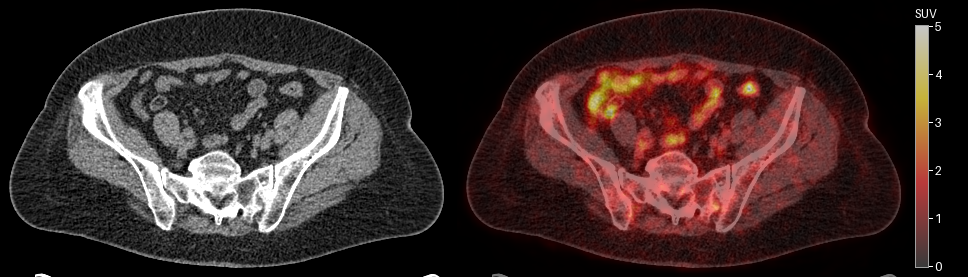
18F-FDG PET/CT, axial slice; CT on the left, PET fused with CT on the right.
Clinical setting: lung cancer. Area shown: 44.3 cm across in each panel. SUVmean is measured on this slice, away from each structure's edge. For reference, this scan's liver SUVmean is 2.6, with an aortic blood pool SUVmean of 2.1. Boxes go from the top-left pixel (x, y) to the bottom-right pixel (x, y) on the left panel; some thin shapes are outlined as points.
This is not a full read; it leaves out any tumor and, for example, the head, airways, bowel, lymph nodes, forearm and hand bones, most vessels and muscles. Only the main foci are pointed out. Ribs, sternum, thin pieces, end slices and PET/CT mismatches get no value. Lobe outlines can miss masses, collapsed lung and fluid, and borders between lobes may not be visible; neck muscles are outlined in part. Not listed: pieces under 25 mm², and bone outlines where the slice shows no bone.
Pelvic level.
Left iliac artery: (266, 129) to (272, 136). Right iliac artery: (183, 128) to (193, 138). Left iliac vein: (257, 136) to (270, 148). Right iliac vein: (179, 137) to (185, 144). Left deep back muscles (223, 220) to (247, 235): SUVmean about 1.0. The right deep back muscles are at (180, 211) to (212, 233), SUVmean about 1.0. Left gluteus maximus (285, 188) to (347, 225): SUVmean about 0.7. Right gluteus maximus: (125, 199) to (148, 218). Left gluteus medius, outline (365, 113) (369, 113) (378, 125) (375, 165) (362, 175) (331, 182) (309, 195) (294, 199) (297, 186) (306, 174) (356, 141), SUVmean about 0.8. Right gluteus medius (66, 128) to (145, 199): SUVmean about 0.8. Left gluteus minimus, outline (350, 97) (362, 108) (352, 141) (341, 152) (320, 159) (339, 138) (343, 105), SUVmean about 1.0. Left iliopsoas, (273, 88) to (336, 155), SUVmean about 0.9. Right iliacus outline (109, 106) (113, 106) (128, 125) (148, 140) (156, 149) (158, 158) (140, 155) (117, 138) (106, 118): SUVmean about 0.7. Right psoas (154, 113) to (181, 145): SUVmean about 0.8. The left ilium is at outline (339, 86) (347, 88) (347, 95) (342, 105) (338, 138) (305, 168) (278, 224) (269, 232) (262, 232) (259, 222) (265, 213) (266, 194) (276, 181) (274, 168) (313, 141) (336, 102), SUVmean about 1.1. Right ilium, outline (91, 80) (102, 83) (105, 118) (116, 138) (158, 168) (162, 188) (173, 200) (175, 210) (170, 229) (162, 229) (157, 224) (134, 166) (83, 124) (79, 91), SUVmean about 1.2. Sacrum (162, 149) to (272, 224): SUVmean about 1.2.
There is increased uptake outside the named organs at (134, 96) to (143, 107), (150, 109) to (155, 115) and (290, 85) to (295, 91) (brightest of these: peak SUV 4.9 in this picture).